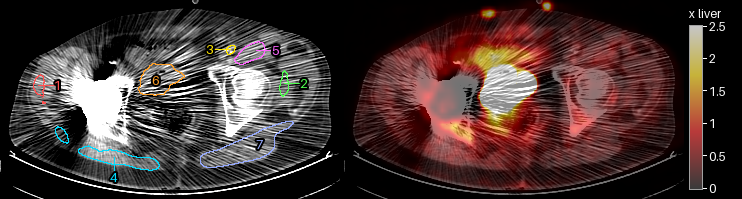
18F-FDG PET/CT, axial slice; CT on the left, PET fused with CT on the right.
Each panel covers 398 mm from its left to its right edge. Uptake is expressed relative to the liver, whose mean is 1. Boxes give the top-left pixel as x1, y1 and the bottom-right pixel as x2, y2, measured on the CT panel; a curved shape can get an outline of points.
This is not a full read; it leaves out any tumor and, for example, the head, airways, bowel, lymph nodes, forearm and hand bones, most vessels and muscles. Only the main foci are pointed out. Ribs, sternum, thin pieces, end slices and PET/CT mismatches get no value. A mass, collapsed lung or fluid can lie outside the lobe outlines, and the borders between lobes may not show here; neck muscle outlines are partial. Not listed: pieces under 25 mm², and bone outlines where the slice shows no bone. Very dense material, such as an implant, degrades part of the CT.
Pelvis.
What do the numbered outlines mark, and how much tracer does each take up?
1: right gluteus medius
2: left gluteus minimus
3: left external iliac or femoral artery
4: right gluteus maximus, about 0.5 x liver
5: left iliopsoas muscle, about 0.4 x liver
6: bladder, peak above the display maximum of 2.5 x liver
7: left gluteus maximus, about 0.3 x liver
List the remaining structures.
Right external iliac or femoral artery: x1=109 y1=59 x2=117 y2=65
Left external iliac or femoral vein: x1=219 y1=51 x2=226 y2=59
Right external iliac or femoral vein: x1=117 y1=63 x2=123 y2=71
Right iliopsoas muscle: x1=82 y1=58 x2=93 y2=64
Left pelvic bone around the acetabulum: outline 215,65 238,68 234,81 226,85 227,95 260,110 229,137 224,131 226,118 222,98 209,74 209,68; about 0.6 x liver
Right pelvic bone: x1=81 y1=75 x2=132 y2=143; about 0.4 x liver
Left femur: x1=232 y1=68 x2=268 y2=109; about 0.3 x liver
Right femur: x1=77 y1=81 x2=121 y2=121; about 0.3 x liver
Increased uptake in or close to the bladder lies at x1=135 y1=64 x2=192 y2=118 and x1=146 y1=54 x2=155 y2=62; brightest of these: peak above the display maximum of 2.5 x liver.
There is also increased uptake at x1=200 y1=3 x2=205 y2=8 and x1=143 y1=11 x2=147 y2=15 (highest among them: peak above the display maximum of 2.5 x liver), outside the named organs.